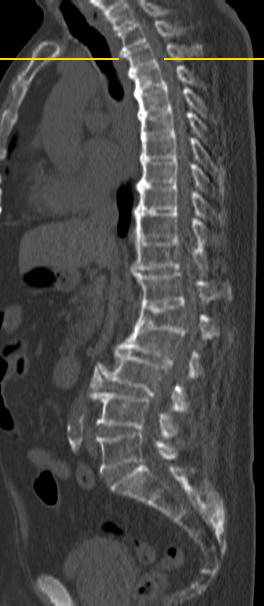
The yellow line on this side view shows where the following axial slice lies.
Level: T3.
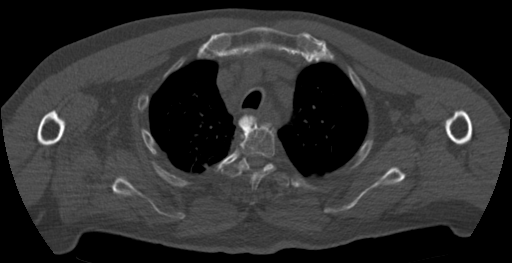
Axial CT, bone window.
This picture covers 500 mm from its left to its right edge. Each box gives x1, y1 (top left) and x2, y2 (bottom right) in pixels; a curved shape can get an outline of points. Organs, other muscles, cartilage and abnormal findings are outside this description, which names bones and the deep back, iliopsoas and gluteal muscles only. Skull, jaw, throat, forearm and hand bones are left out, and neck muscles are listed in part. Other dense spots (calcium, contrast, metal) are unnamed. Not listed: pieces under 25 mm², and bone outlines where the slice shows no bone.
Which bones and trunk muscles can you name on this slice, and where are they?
T3 vertebra: x1=241 y1=120 x2=274 y2=157 and x1=250 y1=164 x2=275 y2=189. The part of T4 is at x1=221 y1=158 x2=248 y2=177 and x1=278 y1=175 x2=287 y2=185. The left 1st rib is at x1=309 y1=38 x2=333 y2=61. Left 2nd rib at x1=349 y1=69 x2=365 y2=95. The left 3rd rib is at x1=351 y1=141 x2=371 y2=168. Left 4th rib at x1=291 y1=179 x2=310 y2=186. Right 1st rib at x1=197 y1=36 x2=214 y2=57. Right 2nd rib: x1=163 y1=59 x2=183 y2=78. Right 3rd rib at x1=138 y1=95 x2=148 y2=111. Right 4th rib at x1=216 y1=149 x2=239 y2=171 and x1=141 y1=130 x2=156 y2=154. The right 5th rib is at x1=154 y1=165 x2=187 y2=185. Sternum: x1=230 y1=27 x2=297 y2=53. Left humerus: x1=444 y1=109 x2=471 y2=144. The right humerus is at x1=37 y1=110 x2=65 y2=145. Left scapula: outline 395,165 404,173 398,183 380,184 369,189 348,209 324,212 325,208 333,208 335,205 335,208 346,206. Right scapula at outline 120,175 139,192 147,195 160,211 170,214 178,212 182,218 158,213 149,201 136,193 125,196 117,194 113,190 113,183. The left deep back muscles are at x1=260 y1=178 x2=290 y2=209. The right deep back muscles are at x1=212 y1=178 x2=248 y2=209.